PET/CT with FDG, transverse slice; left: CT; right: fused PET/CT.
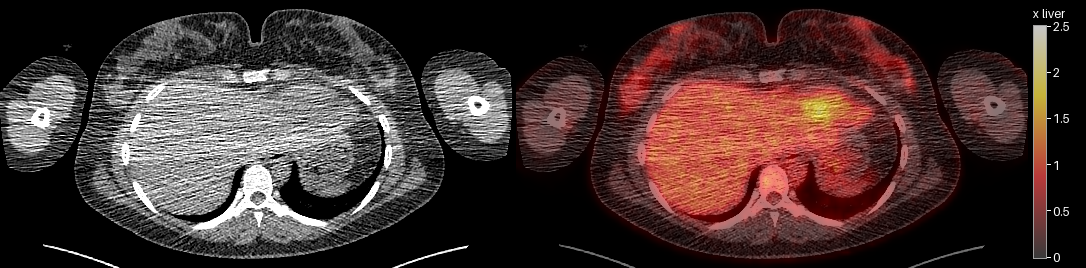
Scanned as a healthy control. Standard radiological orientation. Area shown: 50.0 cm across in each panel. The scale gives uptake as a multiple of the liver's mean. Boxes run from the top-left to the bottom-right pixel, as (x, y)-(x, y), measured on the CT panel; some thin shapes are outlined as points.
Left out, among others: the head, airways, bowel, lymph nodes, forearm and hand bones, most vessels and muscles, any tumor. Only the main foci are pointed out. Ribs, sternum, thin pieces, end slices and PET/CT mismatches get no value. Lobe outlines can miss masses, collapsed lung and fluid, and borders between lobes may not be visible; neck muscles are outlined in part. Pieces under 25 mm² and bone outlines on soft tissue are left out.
Lower chest and upper abdomen.
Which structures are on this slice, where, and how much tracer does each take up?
Liver, (132, 81)-(291, 212), mean uptake on this slice 1.1 times the whole liver's mean. The left lower lobe is at outline (378, 124) (384, 137) (383, 165) (360, 202) (332, 217) (313, 218) (299, 214) (282, 199) (282, 187) (292, 177) (295, 161) (300, 166) (304, 185) (322, 195) (343, 192) (363, 180) (378, 162) (381, 151), mean uptake 0.4 times the liver's. The right lower lobe is at outline (241, 167) (234, 197) (221, 214) (198, 222) (173, 215) (200, 215) (215, 209) (226, 199) (233, 175). Stomach (305, 141)-(352, 185): mean uptake 0.7 times the liver's. Myocardium at (324, 102)-(351, 124). Right ventricle (275, 85)-(333, 115): mean uptake 1.3 times the liver's. Aorta (273, 163)-(291, 182): mean uptake 0.8 times the liver's. Inferior vena cava at (242, 149)-(257, 157). Left deep back muscles (263, 213)-(305, 238): mean uptake 0.2 times the liver's. Right deep back muscles (215, 212)-(254, 238): mean uptake 0.2 times the liver's. Left humerus (467, 96)-(489, 115): mean uptake 0.2 times the liver's. Right humerus (31, 107)-(50, 127): mean uptake 0.3 times the liver's. Sternum: (243, 71)-(265, 82). Vertebrae (parts of two levels), (235, 165)-(283, 215) and (255, 212)-(262, 224), mean uptake 1.0 times the liver's. Right ribs: (147, 85)-(163, 100) and (131, 115)-(139, 130) and (121, 144)-(128, 164) and (134, 182)-(156, 212) and outline (239, 191) (241, 191) (242, 196) (230, 217) (210, 227) (200, 227) (199, 229) (194, 227) (220, 216) (233, 203). Left ribs: (351, 88)-(368, 104) and (380, 115)-(388, 130) and (385, 145)-(391, 167) and (354, 182)-(377, 212) and (278, 200)-(323, 224).